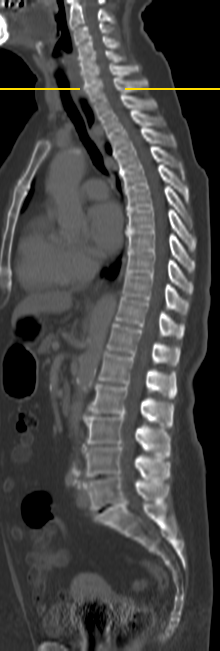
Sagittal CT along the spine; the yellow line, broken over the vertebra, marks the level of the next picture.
The line runs through the body of C7.
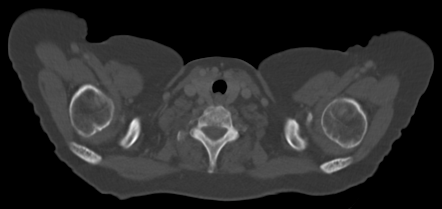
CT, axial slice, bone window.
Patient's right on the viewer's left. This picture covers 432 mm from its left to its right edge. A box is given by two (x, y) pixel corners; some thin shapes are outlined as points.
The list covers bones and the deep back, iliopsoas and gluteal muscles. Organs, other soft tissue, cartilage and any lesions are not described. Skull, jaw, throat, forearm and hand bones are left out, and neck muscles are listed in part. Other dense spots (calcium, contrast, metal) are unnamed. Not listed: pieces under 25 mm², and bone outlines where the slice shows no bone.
Part of C6 at (209, 106)-(223, 108). C7 at outline (206, 109) (225, 109) (230, 112) (232, 126) (247, 127) (237, 132) (236, 139) (223, 144) (211, 172) (208, 171) (208, 150) (189, 132) (198, 125) (198, 118). Part of T1: (177, 130)-(185, 139). Left clavicle at (285, 120)-(308, 150). Right clavicle: (118, 119)-(139, 148). Left humerus at (321, 97)-(366, 148). Right humerus at (69, 83)-(113, 137). The left scapula is at (321, 156)-(351, 172). Right scapula: (70, 141)-(100, 163). Left paraspinal muscles (part): (220, 144)-(245, 171). The right paraspinal muscles (part) are at (178, 141)-(203, 166).